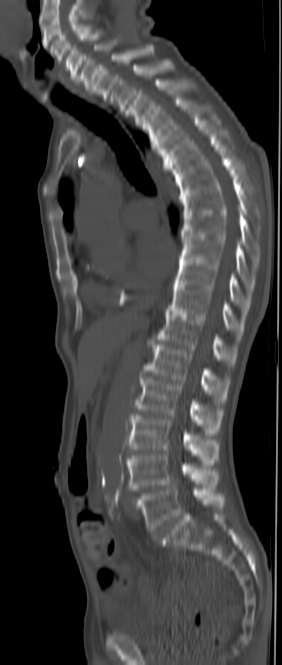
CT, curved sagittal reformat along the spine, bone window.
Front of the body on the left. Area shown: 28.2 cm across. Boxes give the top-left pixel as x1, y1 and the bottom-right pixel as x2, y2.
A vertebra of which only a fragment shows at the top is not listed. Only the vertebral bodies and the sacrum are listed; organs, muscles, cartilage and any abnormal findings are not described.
The vertebral bodies shown are:
C2: x1=40 y1=0 x2=59 y2=24 (only partly shown)
C3: x1=43 y1=20 x2=60 y2=39
C4: x1=51 y1=38 x2=69 y2=56
C5: x1=67 y1=50 x2=82 y2=71
C6: x1=82 y1=60 x2=98 y2=84
C7: x1=96 y1=70 x2=115 y2=94
T1: x1=112 y1=83 x2=133 y2=105
T2: x1=129 y1=95 x2=153 y2=120
T3: x1=143 y1=110 x2=170 y2=136
T4: x1=159 y1=128 x2=189 y2=154
T5: x1=177 y1=148 x2=204 y2=174
T6: x1=185 y1=169 x2=215 y2=194
T7: x1=186 y1=193 x2=224 y2=214
T8: x1=185 y1=215 x2=226 y2=235
T9: x1=186 y1=235 x2=222 y2=260
T10: x1=181 y1=260 x2=217 y2=289
T11: x1=173 y1=290 x2=210 y2=319
T12: x1=159 y1=318 x2=200 y2=345
L1: x1=154 y1=345 x2=190 y2=379
L2: x1=142 y1=380 x2=180 y2=414
L3: x1=131 y1=415 x2=170 y2=449
L4: x1=131 y1=455 x2=169 y2=484
L5: x1=143 y1=490 x2=179 y2=529
Sacrum and coccyx: x1=161 y1=515 x2=258 y2=654